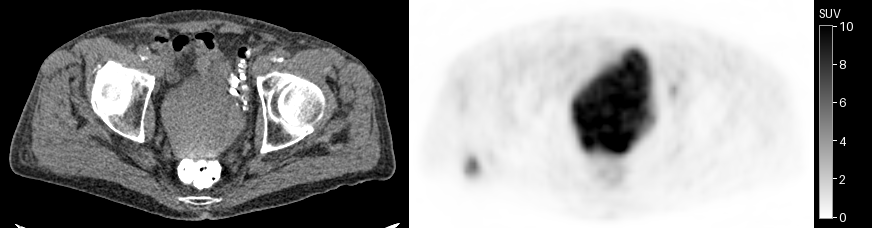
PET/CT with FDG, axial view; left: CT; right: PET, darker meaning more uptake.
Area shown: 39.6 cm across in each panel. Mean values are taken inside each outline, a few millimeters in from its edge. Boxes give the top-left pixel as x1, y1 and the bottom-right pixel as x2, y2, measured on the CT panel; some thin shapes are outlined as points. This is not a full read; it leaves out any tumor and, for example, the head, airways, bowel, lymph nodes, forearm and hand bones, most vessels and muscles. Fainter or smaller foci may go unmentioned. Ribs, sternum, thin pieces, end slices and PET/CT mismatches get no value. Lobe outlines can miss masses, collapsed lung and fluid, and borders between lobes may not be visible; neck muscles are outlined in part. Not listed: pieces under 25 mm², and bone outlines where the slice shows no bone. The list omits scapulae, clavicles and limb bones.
Pelvis.
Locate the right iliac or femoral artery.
At x1=137 y1=44 x2=150 y2=59.
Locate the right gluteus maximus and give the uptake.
Outline 38,124 58,140 99,146 145,172 173,195 174,204 163,204 148,194 129,190 102,177 66,173 40,164 32,148; SUVmean 0.7 away from the focus.
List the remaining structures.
Right gluteus medius: x1=37 y1=75 x2=81 y2=139; SUVmean 1.1
Right iliac or femoral vein: x1=148 y1=54 x2=162 y2=76
Left gluteus minimus: outline 343,86 347,86 351,92 344,122 338,130 322,139 320,135 323,129 339,108; SUVmean 0.6
Right gluteus minimus: outline 74,66 79,71 82,93 101,125 86,120 72,102 68,74; SUVmean 0.8
Right iliopsoas: x1=82 y1=38 x2=142 y2=68; SUVmean 1.1
Left hip bone: x1=257 y1=72 x2=311 y2=153; SUVmean 1.0
Left gluteus maximus: outline 368,146 375,148 376,157 373,164 361,170 303,180 242,202 231,200 232,192 246,181 291,161 316,155 351,154; SUVmean 0.5
Left iliac or femoral vein: x1=252 y1=55 x2=271 y2=74; SUVmean 1.4
Right hip bone: x1=92 y1=61 x2=154 y2=142; SUVmean 0.9
Sacrum: x1=180 y1=197 x2=218 y2=204
Left iliopsoas: x1=282 y1=51 x2=328 y2=73; SUVmean 1.1
Left iliac or femoral artery: x1=271 y1=48 x2=287 y2=60
Left gluteus medius: x1=329 y1=98 x2=367 y2=153; SUVmean 0.7
A focus of increased uptake lies in the right gluteus maximus, at x1=58 y1=159 x2=68 y2=172; peak SUV 5.6 in this picture.
There is increased uptake at x1=162 y1=48 x2=245 y2=157 (peak above SUV 10, the top of the scale).